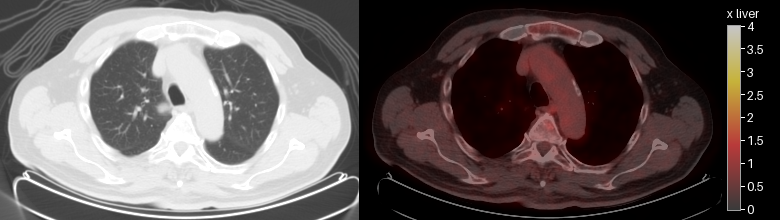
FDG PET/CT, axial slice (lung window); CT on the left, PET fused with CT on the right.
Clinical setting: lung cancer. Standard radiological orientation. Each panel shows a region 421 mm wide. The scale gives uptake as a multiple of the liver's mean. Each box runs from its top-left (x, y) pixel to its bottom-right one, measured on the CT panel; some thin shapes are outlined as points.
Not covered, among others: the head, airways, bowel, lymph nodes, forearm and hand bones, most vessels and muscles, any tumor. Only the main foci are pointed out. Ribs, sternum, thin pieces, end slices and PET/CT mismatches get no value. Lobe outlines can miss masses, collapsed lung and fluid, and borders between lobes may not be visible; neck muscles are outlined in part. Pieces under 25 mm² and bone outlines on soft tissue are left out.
The slice passes through the chest.
[{"structure": "left lower lobe", "location": "(204, 135) to (255, 165)", "uptake": "mean uptake 0.2 times the liver's"}, {"structure": "right lower lobe", "location": "outline (160, 133) (158, 141) (152, 147) (137, 155) (124, 156) (118, 152) (137, 146)"}, {"structure": "left upper lobe", "location": "(204, 43) to (278, 151)", "uptake": "mean uptake 0.2 times the liver's"}, {"structure": "right upper lobe", "location": "(89, 39) to (171, 151)", "uptake": "mean uptake 0.2 times the liver's"}, {"structure": "aorta", "location": "(169, 51) to (222, 139)", "uptake": "mean uptake 0.6 times the liver's"}, {"structure": "left deep back muscles", "location": "(182, 163) to (205, 181)", "uptake": "mean uptake 0.4 times the liver's"}, {"structure": "right deep back muscles", "location": "(148, 161) to (174, 181)", "uptake": "mean uptake 0.4 times the liver's"}, {"structure": "left scapula", "location": "outline (292, 139) (302, 143) (303, 148) (292, 149) (278, 166) (254, 175) (249, 181) (249, 188) (244, 189) (234, 186) (234, 184) (241, 184) (251, 176) (279, 163) (285, 156)"}, {"structure": "right scapula", "location": "outline (64, 129) (70, 131) (71, 140) (77, 152) (82, 157) (94, 162) (114, 176) (121, 178) (123, 181) (119, 183) (102, 181) (104, 173) (97, 165) (83, 160) (78, 156) (73, 145) (68, 140) (63, 138) (58, 139) (54, 136) (56, 132)"}, {"structure": "sternum", "location": "(161, 21) to (218, 42)"}, {"structure": "vertebrae (parts of two levels)", "location": "(166, 115) to (198, 143) and outline (170, 143) (179, 157) (192, 147) (208, 169) (201, 169) (190, 160) (176, 162) (165, 158) (157, 162) (149, 161) and (177, 181) to (181, 185)", "uptake": "mean uptake 0.7 times the liver's"}, {"structure": "right ribs", "location": "(96, 49) to (110, 66) and (81, 80) to (87, 94) and (81, 104) to (89, 121) and (153, 134) to (166, 151) and (94, 136) to (113, 160)"}, {"structure": "left ribs", "location": "(268, 62) to (278, 84) and (277, 105) to (283, 122) and (264, 133) to (275, 151) and outline (199, 139) (202, 141) (204, 152) (217, 164) (236, 168) (245, 165) (242, 171) (230, 173) (212, 170) (195, 148)"}]